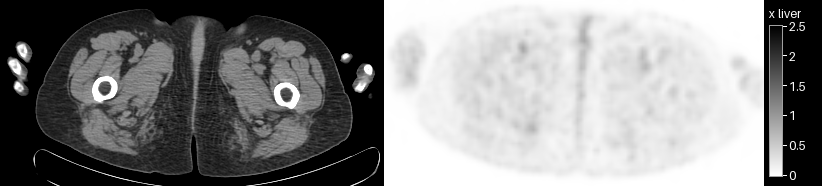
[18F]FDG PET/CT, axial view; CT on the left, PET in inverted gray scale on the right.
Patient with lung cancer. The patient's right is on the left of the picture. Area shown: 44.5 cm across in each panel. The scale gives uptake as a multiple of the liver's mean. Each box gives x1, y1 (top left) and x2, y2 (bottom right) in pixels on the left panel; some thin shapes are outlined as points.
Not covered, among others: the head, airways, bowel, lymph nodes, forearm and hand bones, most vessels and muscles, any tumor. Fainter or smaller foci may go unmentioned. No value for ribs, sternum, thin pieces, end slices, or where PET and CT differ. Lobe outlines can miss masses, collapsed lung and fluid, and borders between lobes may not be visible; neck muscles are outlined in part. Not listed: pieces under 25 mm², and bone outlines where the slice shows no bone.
Level of the upper thighs, below the pelvic bones.
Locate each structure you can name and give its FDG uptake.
| Structure | Location | Uptake |
|---|---|---|
| left gluteus maximus | x1=257 y1=117 x2=306 y2=156 | mean uptake 0.2 times the liver's |
| right gluteus maximus | x1=83 y1=111 x2=133 y2=152 | mean uptake 0.3 times the liver's |
| left femur | x1=274 y1=82 x2=299 y2=108 | mean uptake 0.3 times the liver's |
| right femur | x1=92 y1=76 x2=117 y2=102 | mean uptake 0.3 times the liver's |